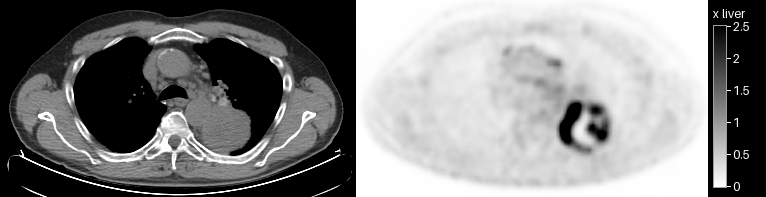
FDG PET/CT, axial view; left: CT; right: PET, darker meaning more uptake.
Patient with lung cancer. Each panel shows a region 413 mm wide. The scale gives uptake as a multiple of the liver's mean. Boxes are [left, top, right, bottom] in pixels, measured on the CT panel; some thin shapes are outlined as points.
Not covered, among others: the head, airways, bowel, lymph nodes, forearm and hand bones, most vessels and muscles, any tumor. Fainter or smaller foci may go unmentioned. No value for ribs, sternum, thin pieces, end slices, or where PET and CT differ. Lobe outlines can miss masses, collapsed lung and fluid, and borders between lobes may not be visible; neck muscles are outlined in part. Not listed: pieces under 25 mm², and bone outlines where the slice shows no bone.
Thoracic level.
[{"structure": "left lower lobe", "location": "outline 254,118 269,121 268,128 250,149 231,155 229,151 241,148 249,139"}, {"structure": "right lower lobe", "location": "outline 164,112 147,142 133,151 114,151 102,143 118,138"}, {"structure": "left upper lobe", "location": "[194, 39, 282, 121]", "uptake": "mean uptake 0.3 times the liver's away from the focus"}, {"structure": "right upper lobe", "location": "[74, 38, 165, 142]", "uptake": "mean uptake 0.3 times the liver's"}, {"structure": "aorta", "location": "[157, 49, 188, 76] and [185, 98, 211, 125]", "uptake": "mean uptake 0.7 times the liver's"}, {"structure": "left deep back muscles", "location": "[178, 154, 205, 172]", "uptake": "mean uptake 0.4 times the liver's"}, {"structure": "right deep back muscles", "location": "[144, 153, 169, 171]", "uptake": "mean uptake 0.4 times the liver's"}, {"structure": "left scapula", "location": "outline 306,111 314,113 314,116 308,119 299,131 282,147 271,152 262,165 258,165 257,163 263,160 271,149 281,146 299,129 302,115"}, {"structure": "right scapula", "location": "outline 43,112 48,112 52,115 57,131 69,144 79,150 85,151 98,161 95,163 92,162 84,152 74,149 65,143 56,132 53,123 38,116"}, {"structure": "sternum", "location": "[154, 28, 201, 42]"}, {"structure": "vertebrae (parts of two levels)", "location": "[161, 112, 189, 135] and outline 165,134 169,134 166,142 170,150 162,151 151,158 147,158 146,155 162,141 and [177, 139, 202, 159] and [171, 151, 178, 168]"}, {"structure": "right ribs", "location": "[105, 37, 121, 48] and [73, 58, 83, 71] and [66, 87, 73, 105] and [76, 120, 89, 140] and outline 158,129 162,134 159,141 140,158 110,161 102,157 107,155 105,153 127,154 141,149 156,135"}, {"structure": "left ribs", "location": "[229, 37, 245, 45] and [270, 57, 282, 67] and [283, 76, 290, 91] and [275, 104, 285, 124] and outline 190,133 208,151 223,156 242,155 263,140 266,144 245,162 218,162 208,159 189,143 187,136"}]
Increased uptake in the chest, left of the midline, next to the aorta covers [202, 100, 233, 151] (peak above 2.5 times the liver's mean, the top of the scale). A focus of increased uptake lies in the chest, left of the midline, next to the left lower lobe, at [231, 118, 252, 142]; peak above 2.5 times the liver's mean, the top of the scale. A focus of increased uptake lies at the edge of the left upper lobe, at [231, 104, 247, 117]; peak above 2.5 times the liver's mean, the top of the scale.